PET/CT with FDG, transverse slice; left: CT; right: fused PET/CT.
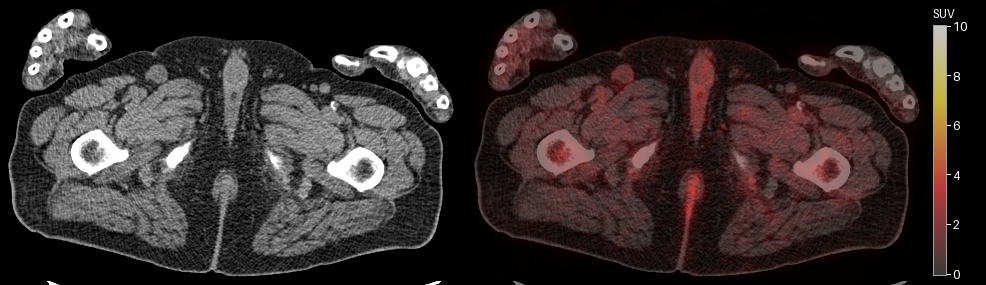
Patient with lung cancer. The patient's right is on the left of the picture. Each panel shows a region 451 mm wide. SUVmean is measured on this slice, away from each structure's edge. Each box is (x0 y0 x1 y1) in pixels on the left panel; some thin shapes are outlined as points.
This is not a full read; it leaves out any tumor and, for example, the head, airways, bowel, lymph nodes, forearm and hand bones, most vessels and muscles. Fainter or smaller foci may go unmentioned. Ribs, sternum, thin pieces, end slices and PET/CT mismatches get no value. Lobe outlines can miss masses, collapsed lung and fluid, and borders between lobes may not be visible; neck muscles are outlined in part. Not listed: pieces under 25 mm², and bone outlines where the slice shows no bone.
Pelvic level.
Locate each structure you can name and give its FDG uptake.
Anatomy and uptake:
- Left gluteus maximus: (259 201 382 251); SUVmean about 0.7
- Right gluteus maximus: (57 186 184 245); SUVmean about 0.6
- Left ischium: (268 152 279 168)
- Right ischium: (166 143 188 168)
- Left femur: (327 147 383 190); SUVmean about 1.5
- Right femur: (71 129 128 173); SUVmean about 1.6